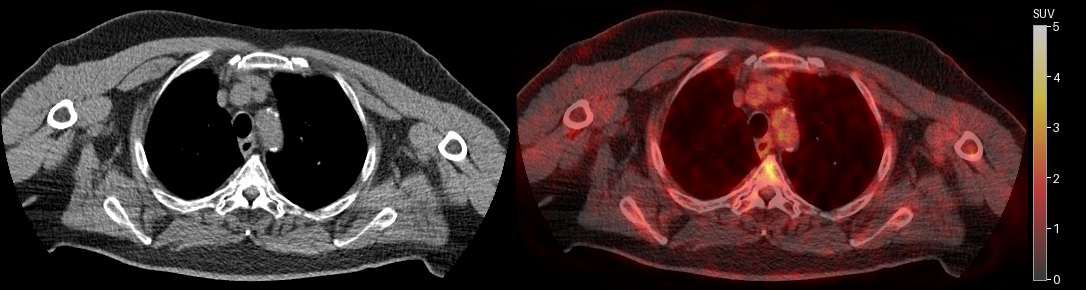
FDG PET/CT, transverse slice; CT on the left, PET fused with CT on the right.
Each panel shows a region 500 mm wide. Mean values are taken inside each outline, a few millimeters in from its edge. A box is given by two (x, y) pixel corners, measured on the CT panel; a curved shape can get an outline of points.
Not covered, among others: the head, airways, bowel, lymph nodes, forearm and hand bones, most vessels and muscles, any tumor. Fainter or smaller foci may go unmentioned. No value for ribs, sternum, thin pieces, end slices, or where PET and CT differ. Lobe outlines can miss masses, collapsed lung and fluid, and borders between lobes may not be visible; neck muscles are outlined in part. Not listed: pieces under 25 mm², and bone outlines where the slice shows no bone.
The slice passes through the chest.
Outlined structures:
- Left lower lobe: (291, 199)-(314, 207)
- Left upper lobe: (268, 75)-(365, 206); SUVmean 0.6
- Right upper lobe: (146, 71)-(242, 197); SUVmean 0.6
- Aorta: (260, 113)-(280, 144)
- Left deep back muscles: (254, 212)-(287, 238); SUVmean 0.9
- Right deep back muscles: (209, 210)-(243, 235); SUVmean 0.8
- Left humerus: (438, 131)-(466, 160); SUVmean 1.5
- Right humerus: (48, 99)-(77, 128); SUVmean 1.2
- Left scapula: outline (385, 207) (390, 207) (395, 212) (390, 224) (381, 229) (378, 226) (370, 226) (349, 242) (336, 244) (335, 241) (355, 237) (355, 233) (368, 226); SUVmean 1.4
- Right scapula: outline (109, 196) (117, 199) (133, 226) (150, 239) (148, 242) (143, 242) (128, 227) (115, 221) (107, 213) (104, 203); SUVmean 1.5
- Sternum: (237, 52)-(292, 68)
- Vertebrae (parts of two levels): (235, 156)-(268, 186) and (217, 186)-(248, 214) and (252, 189)-(281, 217); SUVmean 2.5
- Right ribs: outline (204, 51) (208, 51) (207, 57) (172, 78) (158, 95) (167, 79) (174, 74) (180, 65) (192, 56) (199, 55) and (135, 142)-(148, 177) and outline (231, 182) (234, 183) (233, 190) (219, 203) (193, 211) (183, 212) (167, 206) (154, 192) (190, 202) (211, 196)
- Left ribs: (338, 76)-(365, 124) and (363, 148)-(374, 180) and outline (269, 184) (279, 195) (308, 213) (319, 212) (321, 208) (348, 196) (354, 197) (336, 214) (317, 220) (302, 212) (295, 214) (293, 206) (285, 210) (269, 196)